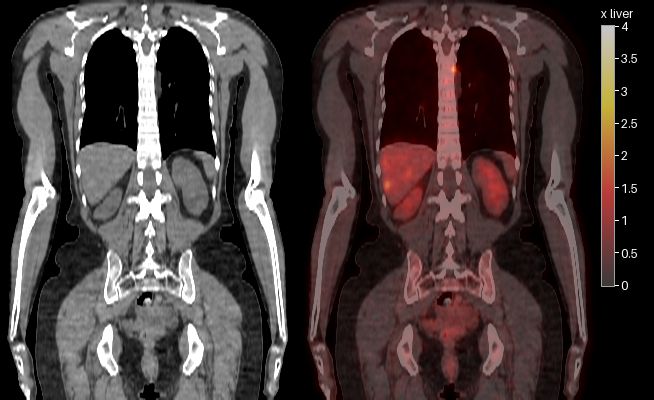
FDG PET/CT, coronal view; CT on the left, PET fused with CT on the right.
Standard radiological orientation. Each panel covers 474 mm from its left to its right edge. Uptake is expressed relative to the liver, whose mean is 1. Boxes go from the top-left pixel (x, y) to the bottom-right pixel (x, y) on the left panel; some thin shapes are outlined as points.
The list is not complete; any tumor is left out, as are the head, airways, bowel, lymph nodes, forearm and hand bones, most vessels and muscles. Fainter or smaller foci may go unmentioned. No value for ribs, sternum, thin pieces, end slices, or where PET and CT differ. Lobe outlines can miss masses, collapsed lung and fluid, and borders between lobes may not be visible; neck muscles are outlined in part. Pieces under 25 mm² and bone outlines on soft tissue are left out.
The plane lies in the back part of the trunk.
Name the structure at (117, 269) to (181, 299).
Sacrum, mean uptake 0.5 times the liver's.
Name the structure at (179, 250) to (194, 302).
Left ilium, mean uptake 0.6 times the liver's.
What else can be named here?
Left upper lobe: (160, 28) to (205, 61); mean uptake 0.2 times the liver's
Right hip bone: (97, 325) to (117, 374); mean uptake 0.5 times the liver's
Aorta: (158, 72) to (161, 96)
Right lower lobe: (81, 56) to (137, 149); mean uptake 0.3 times the liver's
Right gluteus maximus: (58, 269) to (99, 399); mean uptake 0.2 times the liver's
Right psoas: (130, 175) to (134, 190)
Left ribs: (174, 19) to (198, 36) and (160, 31) to (165, 36) and (155, 41) to (159, 52) and (203, 44) to (209, 58) and (209, 66) to (213, 74) and (210, 81) to (213, 90) and (209, 97) to (211, 105) and (210, 112) to (213, 124) and (212, 131) to (215, 140) and (215, 156) to (219, 168) and (212, 187) to (215, 199)
Right ilium: (104, 250) to (121, 302); mean uptake 0.6 times the liver's
Left deep back muscles: (155, 209) to (187, 258) and (149, 6) to (163, 30); mean uptake 0.3 times the liver's
Left scapula: outline (218, 12) (222, 12) (222, 15) (225, 16) (224, 21) (221, 21) (214, 28) (218, 34) (220, 46) (224, 50) (222, 55) (218, 55) (217, 37) (205, 24) (199, 24) (198, 21) (197, 24) (185, 24) (183, 18) (183, 16) (192, 16) (193, 19) (199, 19) (200, 22) (215, 22)
Left psoas: (164, 166) to (173, 190)
Left hip bone: (182, 325) to (203, 374); mean uptake 0.5 times the liver's
Liver: (81, 144) to (133, 205); mean uptake on this slice 1.1 times the whole liver's mean
Right upper lobe: (86, 31) to (134, 68); mean uptake 0.3 times the liver's
Right deep back muscles: (111, 212) to (144, 268) and (127, 12) to (143, 30); mean uptake 0.3 times the liver's
Left lower lobe: (156, 50) to (214, 158); mean uptake 0.3 times the liver's
Vertebrae (parts of 17 levels): (142, 6) to (146, 8) and (144, 16) to (146, 21) and (142, 25) to (150, 33) and (129, 28) to (143, 40) and (148, 28) to (160, 40) and (138, 41) to (154, 58) and (138, 59) to (154, 74) and (138, 72) to (153, 86) and (138, 87) to (154, 99) and (138, 103) to (156, 115) and (138, 119) to (157, 130) and (137, 134) to (159, 149) and (137, 153) to (160, 168) and (138, 172) to (142, 183) and (155, 172) to (160, 183) and (128, 191) to (170, 218) and (135, 212) to (139, 221) and (160, 212) to (164, 221) and (145, 222) to (154, 236) and (146, 241) to (153, 255) and (141, 256) to (158, 268); mean uptake 0.8 times the liver's
Left gluteus medius: (192, 259) to (203, 290)
Right gluteus medius: (99, 259) to (107, 290) and (99, 297) to (100, 302)
Left kidney: (172, 156) to (207, 215); mean uptake 1.1 times the liver's
Right ribs: outline (111, 22) (115, 22) (115, 27) (109, 27) (108, 30) (104, 30) (103, 33) (100, 33) (99, 36) (96, 36) (95, 40) (93, 40) (91, 43) (97, 31) (101, 31) (102, 28) (106, 27) (106, 25) (110, 25) and (123, 31) to (128, 36) and (133, 44) to (137, 52) and (82, 53) to (86, 68) and (80, 72) to (83, 83) and (81, 87) to (83, 99) and (82, 103) to (84, 111) and (78, 119) to (81, 130) and (76, 137) to (78, 152) and (76, 166) to (79, 177) and (82, 194) to (85, 205)
Spleen: (196, 153) to (213, 177)
Left gluteus maximus: (204, 275) to (240, 399); mean uptake 0.2 times the liver's
Left humerus: (245, 150) to (260, 205); mean uptake 0.2 times the liver's
Right scapula: outline (68, 12) (74, 12) (75, 22) (89, 22) (90, 19) (94, 19) (95, 22) (102, 22) (105, 19) (105, 24) (86, 24) (82, 30) (77, 31) (77, 36) (74, 37) (73, 41) (72, 55) (67, 55) (65, 50) (67, 47) (72, 46) (72, 37) (77, 28) (68, 18)
Right humerus: (41, 169) to (54, 202)
Right kidney: (95, 187) to (121, 218); mean uptake 1.1 times the liver's